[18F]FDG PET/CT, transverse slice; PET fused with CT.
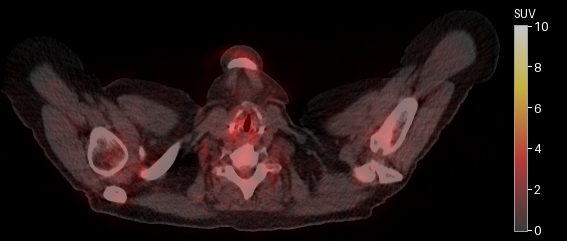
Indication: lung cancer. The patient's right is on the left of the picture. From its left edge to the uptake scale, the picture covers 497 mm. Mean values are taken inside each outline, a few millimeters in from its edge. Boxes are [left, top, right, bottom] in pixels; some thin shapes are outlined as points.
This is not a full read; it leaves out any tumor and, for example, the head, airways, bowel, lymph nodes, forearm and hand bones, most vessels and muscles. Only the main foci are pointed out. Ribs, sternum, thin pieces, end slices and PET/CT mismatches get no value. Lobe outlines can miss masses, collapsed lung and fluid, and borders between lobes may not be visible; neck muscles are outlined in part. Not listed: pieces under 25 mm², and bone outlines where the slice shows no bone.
Level of the lower cervical spine.
Anatomy and uptake:
Left deep back muscles (part): [254, 180, 280, 207]; SUVmean 1.0
Right deep back muscles (part): [212, 180, 240, 206]; SUVmean 1.0
Left clavicle: [351, 162, 375, 181]
Right clavicle: outline 177,143 179,146 171,163 158,176 144,179 131,174 136,169 153,165; SUVmean 0.8
Left humerus: [370, 97, 416, 157]; SUVmean 1.5
Right humerus: [88, 127, 128, 176]; SUVmean 1.3
Left scapula: [371, 154, 401, 183]; SUVmean 1.1
Right scapula: [104, 185, 125, 202] and [140, 148, 144, 157]; SUVmean 1.1
Cervical vertebrae (parts of two levels): [231, 145, 267, 164] and [220, 150, 228, 158] and outline 260,164 277,164 280,169 264,173 248,198 244,198 243,190 230,176 212,172 215,167 227,165 241,179 250,179; SUVmean 2.2
Focal uptake at the level of the lower neck, near the midline, in front of the spine, at [229, 119, 243, 139]: peak SUV 4.0 in this picture.